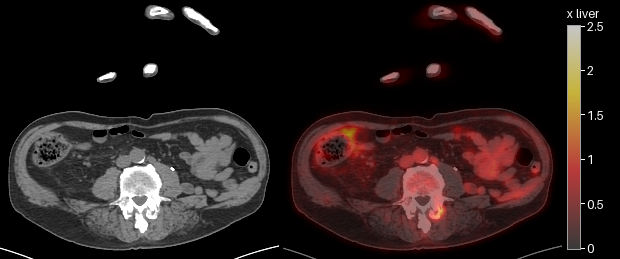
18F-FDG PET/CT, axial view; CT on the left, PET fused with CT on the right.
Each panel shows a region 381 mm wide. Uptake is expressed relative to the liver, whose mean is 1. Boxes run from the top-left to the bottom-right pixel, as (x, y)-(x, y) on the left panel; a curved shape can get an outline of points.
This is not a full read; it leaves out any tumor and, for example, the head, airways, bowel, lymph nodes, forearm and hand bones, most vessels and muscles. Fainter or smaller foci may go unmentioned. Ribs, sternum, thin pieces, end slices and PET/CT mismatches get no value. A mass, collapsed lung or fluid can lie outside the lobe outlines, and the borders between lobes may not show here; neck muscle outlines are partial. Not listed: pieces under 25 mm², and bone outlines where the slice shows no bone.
Abdomen.
Structures:
- Aorta: (129, 148)-(144, 163); mean uptake 0.8 times the liver's
- Inferior vena cava: (116, 156)-(129, 167); mean uptake 0.7 times the liver's
- Left deep back muscles: (149, 203)-(194, 238); mean uptake 0.2 times the liver's
- Right deep back muscles: (88, 209)-(137, 239); mean uptake 0.2 times the liver's
- Left psoas: (156, 165)-(181, 196); mean uptake 0.2 times the liver's
- Right psoas: (94, 168)-(118, 198); mean uptake 0.2 times the liver's
- Vertebrae (parts of two levels): (110, 167)-(170, 214) and (149, 205)-(153, 210) and (147, 212)-(154, 218) and (135, 216)-(147, 231); mean uptake 0.6 times the liver's